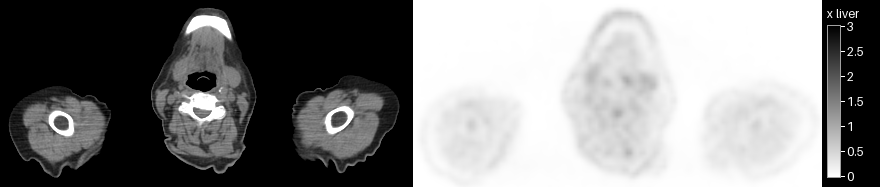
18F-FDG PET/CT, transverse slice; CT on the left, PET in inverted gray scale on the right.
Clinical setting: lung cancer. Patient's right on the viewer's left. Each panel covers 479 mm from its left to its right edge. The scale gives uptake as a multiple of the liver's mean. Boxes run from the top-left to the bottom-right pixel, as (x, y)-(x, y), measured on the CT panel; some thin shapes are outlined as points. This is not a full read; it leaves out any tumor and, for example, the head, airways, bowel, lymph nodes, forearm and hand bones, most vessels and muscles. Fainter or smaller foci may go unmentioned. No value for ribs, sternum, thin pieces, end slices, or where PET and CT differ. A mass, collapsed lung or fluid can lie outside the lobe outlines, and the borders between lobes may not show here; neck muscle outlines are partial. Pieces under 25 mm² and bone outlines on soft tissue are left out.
Level of the middle cervical spine.
Structures:
Left humerus: (326, 106)-(353, 133); mean uptake 0.3 times the liver's
Right humerus: (49, 111)-(73, 135); mean uptake 0.4 times the liver's
Cervical vertebrae (parts of two levels): (197, 93)-(209, 100) and (179, 95)-(224, 122)